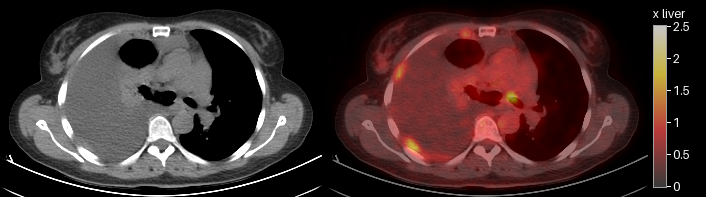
18F-FDG PET/CT, transverse slice; CT on the left, PET fused with CT on the right.
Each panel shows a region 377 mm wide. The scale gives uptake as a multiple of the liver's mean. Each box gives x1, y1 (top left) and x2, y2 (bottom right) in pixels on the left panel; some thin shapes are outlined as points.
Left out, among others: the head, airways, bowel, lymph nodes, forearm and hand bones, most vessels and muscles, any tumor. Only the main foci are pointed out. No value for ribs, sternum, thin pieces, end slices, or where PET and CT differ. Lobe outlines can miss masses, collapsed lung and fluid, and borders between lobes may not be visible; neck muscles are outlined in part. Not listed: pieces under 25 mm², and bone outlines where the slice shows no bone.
The slice passes through the chest.
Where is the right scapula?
At x1=37 y1=120 x2=83 y2=161.
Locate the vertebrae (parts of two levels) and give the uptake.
At x1=149 y1=116 x2=173 y2=141 and x1=166 y1=146 x2=173 y2=151 and x1=149 y1=147 x2=157 y2=151 and x1=148 y1=150 x2=173 y2=164; mean uptake 0.9 times the liver's.
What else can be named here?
Left lower lobe: x1=179 y1=116 x2=249 y2=159; mean uptake 0.3 times the liver's
Left ribs: x1=214 y1=30 x2=242 y2=48 and x1=256 y1=70 x2=264 y2=93 and x1=256 y1=110 x2=264 y2=130 and x1=173 y1=140 x2=206 y2=164 and x1=231 y1=143 x2=249 y2=160
Sternum: x1=152 y1=26 x2=169 y2=36
Right ribs: x1=81 y1=33 x2=112 y2=57 and x1=59 y1=83 x2=66 y2=104 and x1=62 y1=120 x2=72 y2=136 and x1=117 y1=139 x2=148 y2=166 and x1=78 y1=148 x2=99 y2=164
Left scapula: x1=245 y1=116 x2=285 y2=156
Left deep back muscles: x1=167 y1=155 x2=192 y2=172; mean uptake 0.3 times the liver's
Aorta: x1=168 y1=53 x2=190 y2=74 and x1=172 y1=109 x2=192 y2=134; mean uptake 0.8 times the liver's
Pulmonary artery: outline 201,60 204,61 207,64 209,68 209,78 208,79 208,86 206,91 205,103 202,107 211,115 212,117 211,121 208,121 203,116 202,113 202,109 203,108 197,101 193,93 190,90 181,90 176,88 174,86 175,82 187,76 192,70 195,64; mean uptake 0.8 times the liver's
Right deep back muscles: x1=134 y1=155 x2=159 y2=172; mean uptake 0.4 times the liver's
Left upper lobe: x1=191 y1=30 x2=260 y2=134; mean uptake 0.3 times the liver's
There is a focus of increased uptake in the chest, left of the midline, next to the pulmonary artery (peak uptake 2.1 times the liver's mean), at x1=181 y1=94 x2=190 y2=101. There is a focus of increased uptake in the chest, right of the midline, next to a right rib (peak uptake 1.7 times the liver's mean), at x1=82 y1=140 x2=91 y2=150.